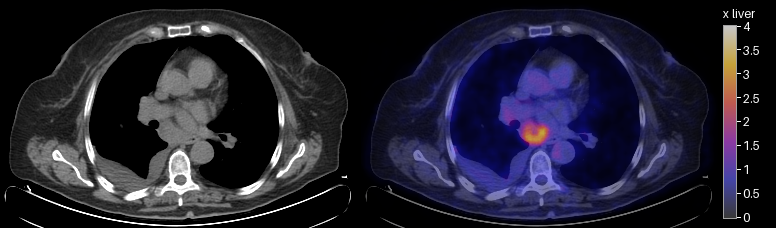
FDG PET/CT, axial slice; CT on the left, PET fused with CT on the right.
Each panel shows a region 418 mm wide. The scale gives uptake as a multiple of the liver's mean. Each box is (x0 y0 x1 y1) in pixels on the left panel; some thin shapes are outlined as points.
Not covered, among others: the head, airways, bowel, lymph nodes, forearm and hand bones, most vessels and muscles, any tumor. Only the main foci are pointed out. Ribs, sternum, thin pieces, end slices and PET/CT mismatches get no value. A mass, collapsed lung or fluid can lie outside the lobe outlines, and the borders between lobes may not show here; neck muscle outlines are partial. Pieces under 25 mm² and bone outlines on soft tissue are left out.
Chest.
| Structure | Location | Uptake |
|---|---|---|
| left lower lobe | (200 108 277 187) | mean uptake 0.3 times the liver's |
| right lower lobe | (93 123 166 179) | mean uptake 0.5 times the liver's |
| left upper lobe | (181 35 276 129) | mean uptake 0.3 times the liver's |
| right upper lobe | (90 38 181 141) | mean uptake 0.3 times the liver's |
| left atrium | (177 106 204 127) | - |
| aorta | (162 70 190 95) and (191 140 213 164) | mean uptake 0.9 times the liver's |
| main pulmonary artery | (190 58 214 87) | - |
| pulmonary artery | (143 105 169 119) | mean uptake 1.1 times the liver's |
| left deep back muscles | (184 192 217 204) | mean uptake 0.4 times the liver's |
| right deep back muscles | (146 191 176 205) | mean uptake 0.4 times the liver's |
| left scapula | (277 144 304 176) | - |
| right scapula | (53 151 92 185) | - |
| sternum | (167 25 191 37) | - |
| vertebrae (parts of two levels) | (155 151 200 195) and (179 198 181 204) | mean uptake 0.8 times the liver's |
| right ribs | (84 84 95 116) and (85 139 94 163) and (98 177 113 192) and (126 187 153 199) | - |
| left ribs | (242 43 265 67) and (278 105 283 127) and (271 144 281 167) and (238 181 261 194) | - |
A focus of increased uptake lies in the chest, near the midline, next to the right lower lobe and the left atrium, at (160 121 188 145); peak uptake 3.3 times the liver's mean.